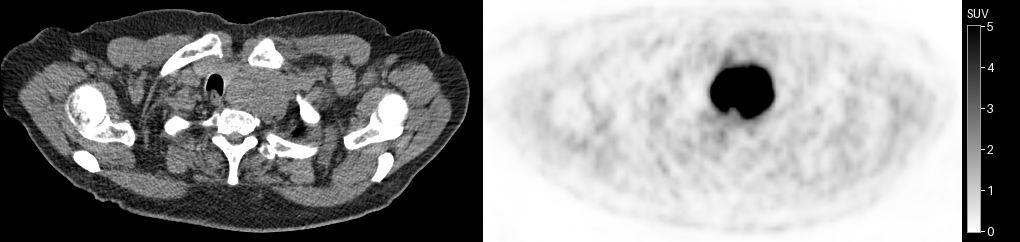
[18F]FDG PET/CT, axial slice; left: CT; right: PET, darker meaning more uptake.
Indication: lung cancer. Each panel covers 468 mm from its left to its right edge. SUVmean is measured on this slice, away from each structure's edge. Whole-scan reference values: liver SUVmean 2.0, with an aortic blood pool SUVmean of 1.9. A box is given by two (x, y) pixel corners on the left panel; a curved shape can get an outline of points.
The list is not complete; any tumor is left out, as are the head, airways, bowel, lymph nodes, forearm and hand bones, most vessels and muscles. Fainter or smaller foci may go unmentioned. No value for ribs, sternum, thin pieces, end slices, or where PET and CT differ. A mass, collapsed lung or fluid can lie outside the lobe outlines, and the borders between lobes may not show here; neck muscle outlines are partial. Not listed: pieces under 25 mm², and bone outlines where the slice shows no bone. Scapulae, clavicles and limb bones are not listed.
Level of the thoracic inlet.
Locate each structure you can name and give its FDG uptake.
The left deep back muscles are at (241, 152)-(273, 180), SUVmean 0.8. Right deep back muscles, (195, 147)-(227, 177), SUVmean 0.8. Vertebrae (parts of two levels) (218, 111)-(254, 134) and outline (213, 137) (225, 140) (230, 146) (241, 145) (244, 140) (257, 141) (238, 158) (234, 183) (229, 182) (229, 158) (213, 142) and (245, 137)-(255, 140) and (259, 145)-(274, 157): SUVmean 1.6. Right rib: (166, 118)-(188, 134) and (203, 120)-(212, 124). Left ribs: (300, 104)-(319, 123) and (267, 134)-(316, 157).
Increased uptake at the level of the lower neck, left of the midline, next to the spine covers (226, 60)-(291, 120) (peak above SUV 5, the top of the scale).